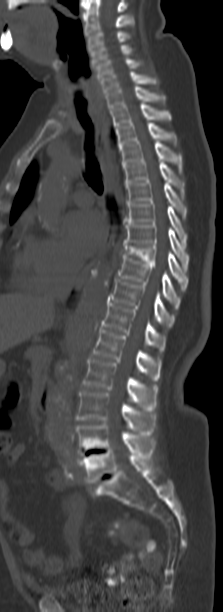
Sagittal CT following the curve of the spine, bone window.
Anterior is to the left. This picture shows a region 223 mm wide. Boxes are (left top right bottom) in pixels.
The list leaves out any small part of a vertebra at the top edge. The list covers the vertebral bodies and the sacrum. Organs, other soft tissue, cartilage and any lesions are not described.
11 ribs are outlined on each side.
Numbering runs down from C1 and counts 12 vertebrae as thoracic, with or without ribs. That leaves four lumbar vertebrae above the sacrum. Other ways of numbering can give other names.
[{"structure": "C2", "location": "(82 0 100 35) (cut by the top edge)"}, {"structure": "C3", "location": "(89 33 103 47)"}, {"structure": "C4", "location": "(92 48 108 60)"}, {"structure": "C5", "location": "(98 63 111 74)"}, {"structure": "C6", "location": "(101 77 116 89)"}, {"structure": "C7", "location": "(107 91 122 105)"}, {"structure": "T1", "location": "(111 107 130 122)"}, {"structure": "T2", "location": "(117 126 134 143)"}, {"structure": "T3", "location": "(121 144 142 162)"}, {"structure": "T4", "location": "(125 162 147 182)"}, {"structure": "T5", "location": "(128 183 151 200)"}, {"structure": "T6", "location": "(129 204 154 221)"}, {"structure": "T7", "location": "(128 225 155 242)"}, {"structure": "T8", "location": "(125 246 155 266)"}, {"structure": "T9", "location": "(119 259 151 281)"}, {"structure": "T10", "location": "(113 282 142 305)"}, {"structure": "T11", "location": "(106 306 134 331)"}, {"structure": "T12", "location": "(95 332 124 356)"}, {"structure": "L1", "location": "(84 360 114 386)"}, {"structure": "L2", "location": "(78 393 109 419)"}, {"structure": "L3", "location": "(78 426 108 446)"}, {"structure": "L4", "location": "(84 452 114 481)"}, {"structure": "sacrum and coccyx", "location": "(93 468 186 599)"}]